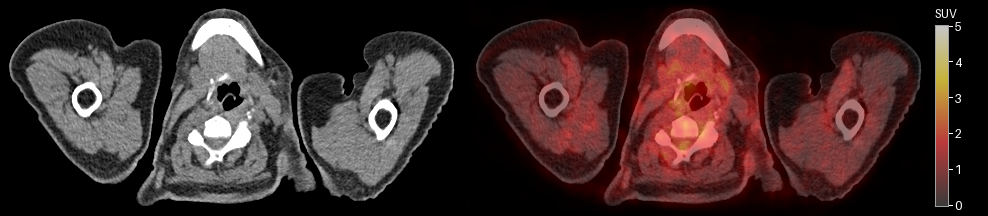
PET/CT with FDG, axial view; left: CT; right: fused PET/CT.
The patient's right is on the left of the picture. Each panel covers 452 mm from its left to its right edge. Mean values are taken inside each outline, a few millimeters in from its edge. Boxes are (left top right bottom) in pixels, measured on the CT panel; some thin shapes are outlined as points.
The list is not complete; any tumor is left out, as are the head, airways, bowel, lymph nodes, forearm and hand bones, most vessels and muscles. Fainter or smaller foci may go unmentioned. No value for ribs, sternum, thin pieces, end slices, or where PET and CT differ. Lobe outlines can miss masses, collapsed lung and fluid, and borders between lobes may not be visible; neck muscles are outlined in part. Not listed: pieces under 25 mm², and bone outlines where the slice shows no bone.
Level of the middle cervical spine.
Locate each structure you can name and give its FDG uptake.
Left humerus, (369 99 396 140), mean SUV 0.7. Right humerus, (72 82 101 116), mean SUV 0.6. The cervical vertebrae (parts of two levels) are at (206 117 230 136) and (240 121 250 134) and (231 129 250 140) and (189 130 202 143) and outline 237,140 247,142 245,145 228,149 220,160 214,160 208,165 206,163 211,154 203,144 211,150 220,150 231,141, mean SUV 2.3.